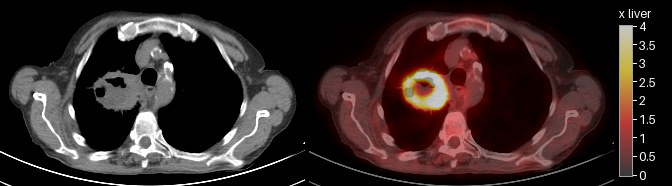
[18F]FDG PET/CT, axial slice; left: CT; right: fused PET/CT.
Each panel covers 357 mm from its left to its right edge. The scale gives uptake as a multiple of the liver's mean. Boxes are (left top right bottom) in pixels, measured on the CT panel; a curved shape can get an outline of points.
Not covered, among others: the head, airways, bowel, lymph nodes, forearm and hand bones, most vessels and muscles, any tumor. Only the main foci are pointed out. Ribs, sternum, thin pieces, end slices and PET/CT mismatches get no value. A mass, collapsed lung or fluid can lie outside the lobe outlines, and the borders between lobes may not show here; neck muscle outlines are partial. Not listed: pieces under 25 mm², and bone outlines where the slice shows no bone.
Chest.
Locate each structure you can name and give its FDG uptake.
[{"structure": "left lower lobe", "location": "(164 135 181 149)"}, {"structure": "right lower lobe", "location": "(88 119 134 149)"}, {"structure": "left upper lobe", "location": "(159 35 241 152)", "uptake": "mean uptake 0.2 times the liver's"}, {"structure": "right upper lobe", "location": "outline 110,31 111,40 107,44 111,48 114,43 125,46 144,37 136,45 134,53 137,72 135,74 131,70 132,63 129,59 121,58 116,66 106,67 92,76 88,84 89,92 100,110 124,114 137,108 136,113 131,120 120,122 103,134 87,140 74,109 74,94 83,68 94,54 97,43", "uptake": "mean uptake 0.4 times the liver's"}, {"structure": "aorta", "location": "(155 78 172 104)"}, {"structure": "left deep back muscles", "location": "(149 154 166 165)"}, {"structure": "right deep back muscles", "location": "(119 154 140 166)"}, {"structure": "left scapula", "location": "outline 259,110 266,110 268,115 261,116 257,121 255,131 234,148 234,156 241,163 235,164 226,159 214,159 208,163 211,157 224,153 254,129 256,114"}, {"structure": "right scapula", "location": "outline 36,92 45,95 45,117 63,144 69,149 77,151 77,157 70,152 57,150 60,143 59,139 42,116 43,103 34,97"}, {"structure": "sternum", "location": "(135 17 181 34)"}, {"structure": "vertebrae (parts of two levels)", "location": "(138 113 156 129) and (129 119 170 157) and (142 160 146 166)"}, {"structure": "right ribs", "location": "(76 49 90 77) and (69 106 74 118) and (74 133 84 145) and (91 151 109 159)"}, {"structure": "left ribs", "location": "(216 41 233 70) and (240 102 245 115) and (223 129 235 144) and outline 158,132 171,147 186,153 206,154 205,158 196,160 175,155 166,145 158,141"}]
Increased uptake in the right lung field, in or next to the right upper lobe covers (90 67 141 111) (peak over 4 x liver, where the scale ends).